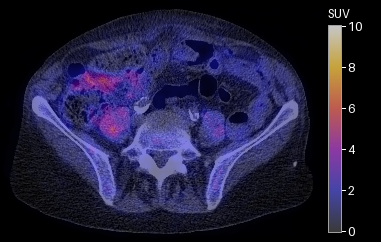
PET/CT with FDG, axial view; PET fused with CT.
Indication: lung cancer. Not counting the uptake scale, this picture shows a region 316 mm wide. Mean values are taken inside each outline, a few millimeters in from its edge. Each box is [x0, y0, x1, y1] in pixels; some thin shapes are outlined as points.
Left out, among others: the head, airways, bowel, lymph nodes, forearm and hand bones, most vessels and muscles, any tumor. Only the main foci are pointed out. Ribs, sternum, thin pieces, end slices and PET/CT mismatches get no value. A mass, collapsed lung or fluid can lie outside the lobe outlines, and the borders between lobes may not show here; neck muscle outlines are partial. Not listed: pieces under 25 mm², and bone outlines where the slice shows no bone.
Pelvis.
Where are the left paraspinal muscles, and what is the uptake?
At [166, 179, 202, 212]; mean SUV 0.9.
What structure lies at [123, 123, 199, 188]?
Vertebra, mean SUV 1.9.
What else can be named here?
Right iliac vein: [131, 114, 141, 124]
Left iliac artery: [188, 108, 198, 121]
Right psoas muscle: [100, 109, 130, 139]; mean SUV 3.0 away from the focus
Left gluteus medius: outline 288,123 292,125 292,135 281,150 235,187 226,187 236,163; mean SUV 0.9
Right iliac bone: outline 34,96 44,97 66,128 107,156 115,182 112,205 106,204 100,196 93,163 72,139 52,122 37,115 31,105; mean SUV 1.9
Right paraspinal muscles: [117, 171, 155, 212]; mean SUV 0.7
Left iliacus muscle: [219, 139, 247, 153]
Left psoas muscle: [199, 111, 224, 142]; mean SUV 2.2
Left iliac vein: [173, 108, 193, 127]
Right iliac artery: [134, 97, 149, 113]
Right gluteus medius: outline 39,120 52,125 84,154 95,173 95,182 86,181 57,153 39,130; mean SUV 1.1
Right iliacus muscle: [74, 131, 98, 145]
Left iliac bone: outline 291,99 298,105 298,115 235,160 222,185 221,199 208,210 206,186 217,157 259,136 279,113 283,103; mean SUV 1.8
A focus of increased uptake lies in the right psoas muscle, at [107, 120, 117, 134]; SUV up to 5.2 here.
Further areas of uptake in the abdomen or pelvis: [85, 74, 112, 88]; SUV up to 5.1 here.